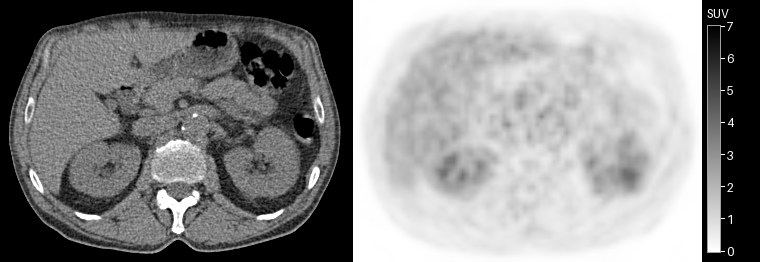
[18F]FDG PET/CT, transverse slice; CT on the left, PET in inverted gray scale on the right.
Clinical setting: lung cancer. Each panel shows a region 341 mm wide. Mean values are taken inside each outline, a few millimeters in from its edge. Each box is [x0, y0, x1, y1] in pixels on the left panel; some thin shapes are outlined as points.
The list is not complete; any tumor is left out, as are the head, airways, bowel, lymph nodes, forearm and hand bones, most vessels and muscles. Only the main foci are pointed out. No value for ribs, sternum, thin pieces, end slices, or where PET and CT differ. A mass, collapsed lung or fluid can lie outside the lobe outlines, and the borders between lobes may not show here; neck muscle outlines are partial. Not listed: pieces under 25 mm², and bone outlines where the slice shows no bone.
Abdomen.
Left kidney, [224, 127, 298, 196], mean SUV 2.4, above the liver. Right kidney [70, 141, 139, 196]: mean SUV 2.5, above the liver. Liver [30, 27, 195, 193]: mean SUV 2.0. Pancreas [144, 75, 198, 113]: mean SUV 1.7, similar to the liver. Stomach with its contents, [144, 30, 238, 80], mean SUV 1.2, below the liver. The aorta is at [182, 112, 209, 139], mean SUV 1.6, below the liver. IVC, [133, 115, 164, 136], mean SUV 1.9, similar to the liver. The left paraspinal muscles are at [187, 204, 253, 240], mean SUV 0.7. The right paraspinal muscles are at [99, 204, 169, 240], mean SUV 0.8. Left psoas muscle at [207, 163, 216, 188]. Right psoas muscle at [139, 166, 149, 189]. Vertebrae (parts of two levels), [157, 140, 192, 151] and [157, 190, 166, 202] and [193, 190, 198, 199] and [160, 197, 196, 233], mean SUV 1.2. Right ribs: [25, 99, 33, 120] and [30, 169, 41, 191] and [76, 212, 99, 219]. The left ribs are at [314, 98, 323, 122] and [310, 166, 318, 186] and [259, 209, 283, 219].